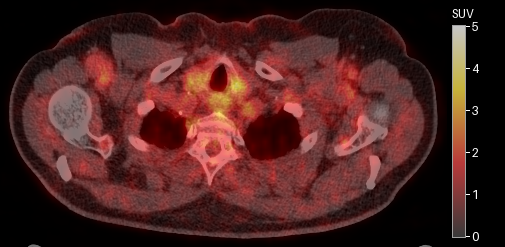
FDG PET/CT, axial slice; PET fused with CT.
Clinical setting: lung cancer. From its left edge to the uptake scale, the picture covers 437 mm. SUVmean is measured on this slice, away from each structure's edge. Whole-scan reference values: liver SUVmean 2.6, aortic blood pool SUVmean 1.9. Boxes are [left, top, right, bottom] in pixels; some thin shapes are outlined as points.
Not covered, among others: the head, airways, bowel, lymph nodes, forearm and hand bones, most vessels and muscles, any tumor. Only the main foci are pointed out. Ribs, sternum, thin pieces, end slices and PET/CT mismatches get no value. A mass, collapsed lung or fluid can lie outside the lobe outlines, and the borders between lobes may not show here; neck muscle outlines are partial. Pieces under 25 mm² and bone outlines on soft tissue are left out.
Level of the thoracic inlet.
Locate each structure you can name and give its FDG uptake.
| Structure | Location | Uptake |
|---|---|---|
| left upper lobe | [247, 111, 298, 157] | SUVmean about 0.7, well below the liver |
| right upper lobe | [142, 111, 184, 147] | SUVmean about 0.8, well below the liver |
| left thyroid lobe | [232, 69, 250, 98] | - |
| right thyroid lobe | [191, 66, 213, 92] | SUVmean about 2.7, similar to the liver |
| left deep back muscles | [217, 163, 252, 191] | SUVmean about 1.3 |
| right deep back muscles | [171, 158, 204, 188] | SUVmean about 1.1 |
| left clavicle | [256, 62, 283, 81] | SUVmean about 1.1 |
| right clavicle | [148, 58, 181, 84] | SUVmean about 0.8 |
| left humerus | [366, 102, 390, 126] | - |
| right humerus | [47, 84, 93, 134] | SUVmean about 0.3 |
| left scapula | [334, 113, 387, 155] and [367, 155, 380, 188] | SUVmean about 0.9 |
| right scapula | [63, 128, 112, 157] and [55, 156, 70, 179] | SUVmean about 0.8 |
| vertebrae (parts of two levels) | [197, 112, 233, 133] and [187, 132, 239, 182] | SUVmean about 1.8 |
| right ribs | [139, 101, 153, 114] and [187, 126, 196, 137] and [130, 137, 147, 150] | - |
| left ribs | [284, 103, 301, 116] and [234, 132, 244, 144] and [300, 132, 316, 151] | - |